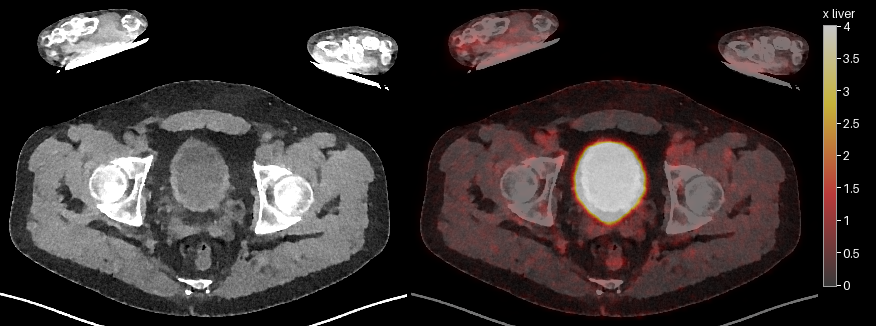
[18F]FDG PET/CT, axial view; left: CT; right: fused PET/CT.
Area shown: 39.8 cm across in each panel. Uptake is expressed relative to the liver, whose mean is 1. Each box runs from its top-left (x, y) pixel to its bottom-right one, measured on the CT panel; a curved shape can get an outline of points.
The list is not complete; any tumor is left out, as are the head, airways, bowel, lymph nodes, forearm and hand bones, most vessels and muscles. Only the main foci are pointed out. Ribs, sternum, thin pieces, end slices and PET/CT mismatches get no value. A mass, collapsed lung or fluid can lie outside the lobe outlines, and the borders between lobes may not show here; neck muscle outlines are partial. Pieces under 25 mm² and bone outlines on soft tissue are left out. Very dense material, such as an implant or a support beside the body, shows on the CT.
The slice passes through the pelvis.
| Structure | Location | Uptake |
|---|---|---|
| urinary bladder | (171, 138) to (230, 210) | peak above 4 times the liver's mean, the top of the scale |
| left external iliac or femoral artery | (273, 140) to (284, 150) | - |
| right external iliac or femoral artery | (124, 132) to (132, 142) | - |
| left external iliac or femoral vein | (256, 143) to (272, 161) | - |
| right external iliac or femoral vein | (131, 135) to (147, 151) | - |
| left gluteus maximus | (219, 225) to (361, 296) | mean uptake 0.2 times the liver's |
| right gluteus maximus | outline (37, 206) (70, 225) (90, 229) (137, 249) (172, 280) (172, 293) (158, 295) (109, 271) (48, 250) (34, 239) (31, 231) | mean uptake 0.3 times the liver's |
| left gluteus medius | (311, 171) to (364, 233) | mean uptake 0.3 times the liver's |
| right gluteus medius | (34, 159) to (76, 219) | mean uptake 0.3 times the liver's |
| left gluteus minimus | outline (328, 166) (335, 168) (334, 194) (317, 219) (304, 227) (302, 223) (321, 194) | mean uptake 0.3 times the liver's |
| right gluteus minimus | outline (71, 172) (75, 172) (81, 188) (98, 213) (88, 210) (81, 200) (71, 193) (65, 182) | - |
| left iliopsoas | (270, 140) to (317, 167) | mean uptake 0.3 times the liver's |
| right iliopsoas | (84, 129) to (129, 156) | mean uptake 0.4 times the liver's |
| left ilium and acetabulum | (254, 162) to (304, 233) | mean uptake 0.2 times the liver's |
| right ilium and acetabulum | (97, 156) to (151, 226) | mean uptake 0.3 times the liver's |
| sacrum | (182, 279) to (210, 292) | - |
| left femur | (274, 173) to (314, 215) | mean uptake 0.1 times the liver's |
| right femur | (88, 164) to (127, 203) | mean uptake 0.1 times the liver's |
Increased uptake in or close to the urinary bladder lies at (162, 141) to (234, 224); peak above 4 times the liver's mean, the top of the scale.